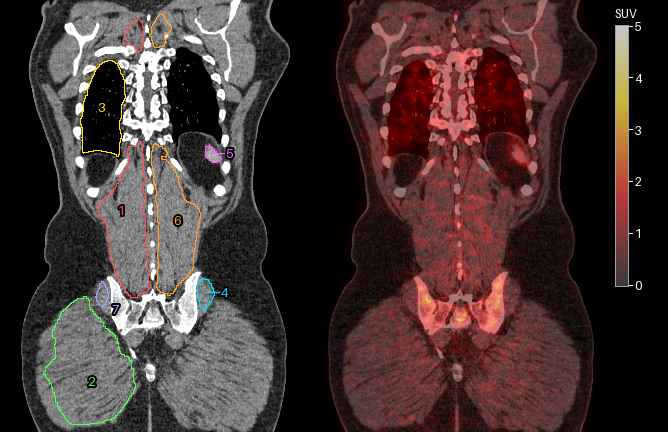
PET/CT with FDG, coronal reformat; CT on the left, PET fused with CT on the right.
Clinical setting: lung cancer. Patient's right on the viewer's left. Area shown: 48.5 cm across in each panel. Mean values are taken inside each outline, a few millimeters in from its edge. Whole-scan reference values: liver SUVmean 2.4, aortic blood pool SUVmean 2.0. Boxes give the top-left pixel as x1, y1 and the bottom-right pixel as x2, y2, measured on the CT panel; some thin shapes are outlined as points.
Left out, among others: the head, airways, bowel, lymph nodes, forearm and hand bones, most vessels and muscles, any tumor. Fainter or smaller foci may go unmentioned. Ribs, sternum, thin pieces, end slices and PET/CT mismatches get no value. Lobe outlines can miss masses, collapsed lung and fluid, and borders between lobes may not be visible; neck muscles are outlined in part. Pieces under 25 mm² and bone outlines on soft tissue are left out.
The plane lies in the back part of the trunk.
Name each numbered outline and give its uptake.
1: right deep back muscles, SUVmean 0.8
2: right gluteus maximus, SUVmean 0.6
3: right lower lobe, SUVmean 1.1, below the liver
4: left gluteus medius, SUVmean 0.6
5: spleen
6: left deep back muscles, SUVmean 0.9
7: right gluteus medius
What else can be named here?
Left lower lobe: x1=167 y1=48 x2=220 y2=141; SUVmean 0.9, well below the liver
Left gluteus maximus: x1=160 y1=300 x2=265 y2=430; SUVmean 0.7
Left ilium: x1=178 y1=271 x2=200 y2=332; SUVmean 2.1
Right ilium: x1=107 y1=276 x2=128 y2=327; SUVmean 2.0
Sacrum and coccyx: x1=121 y1=289 x2=183 y2=334 and x1=145 y1=364 x2=154 y2=380 and x1=131 y1=350 x2=135 y2=357; SUVmean 1.7
Left scapula: outline 233,0 239,0 239,2 224,31 230,61 229,71 225,78 224,71 229,66 226,42 219,33 202,32 196,20 203,29 210,32 217,31 229,20 230,6
Right scapula: outline 68,23 72,24 80,35 89,35 93,32 96,24 98,25 93,37 81,46 74,74 74,59 79,53 79,43 72,34 67,32 65,24
Vertebrae (parts of 15 levels): x1=147 y1=15 x2=149 y2=19 and x1=145 y1=26 x2=147 y2=31 and x1=143 y1=38 x2=149 y2=47 and x1=126 y1=45 x2=134 y2=55 and x1=138 y1=48 x2=166 y2=62 and x1=129 y1=63 x2=143 y2=77 and x1=148 y1=63 x2=162 y2=73 and x1=132 y1=75 x2=142 y2=90 and x1=151 y1=75 x2=158 y2=88 and x1=132 y1=93 x2=142 y2=117 and x1=150 y1=95 x2=159 y2=115 and x1=127 y1=119 x2=165 y2=140 and x1=130 y1=138 x2=137 y2=145 and x1=157 y1=138 x2=164 y2=145 and x1=146 y1=146 x2=148 y2=158 and x1=147 y1=167 x2=150 y2=175 and x1=147 y1=184 x2=152 y2=192 and x1=148 y1=204 x2=152 y2=213 and x1=150 y1=241 x2=153 y2=245 and x1=150 y1=264 x2=154 y2=265 and x1=150 y1=269 x2=154 y2=278; SUVmean 1.4
Right ribs: x1=95 y1=46 x2=125 y2=55 and x1=118 y1=59 x2=128 y2=68 and x1=83 y1=65 x2=94 y2=73 and x1=126 y1=73 x2=132 y2=83 and x1=79 y1=83 x2=86 y2=91 and x1=126 y1=90 x2=132 y2=102 and x1=75 y1=103 x2=82 y2=113 and x1=123 y1=110 x2=129 y2=124 and x1=73 y1=127 x2=79 y2=138 and x1=122 y1=132 x2=130 y2=140 and x1=75 y1=157 x2=82 y2=167 and x1=115 y1=159 x2=126 y2=173 and x1=87 y1=188 x2=97 y2=196
Left ribs: x1=184 y1=36 x2=201 y2=42 and x1=166 y1=49 x2=174 y2=56 and x1=203 y1=55 x2=214 y2=64 and x1=163 y1=59 x2=169 y2=68 and x1=212 y1=73 x2=220 y2=83 and x1=161 y1=73 x2=165 y2=87 and x1=218 y1=89 x2=223 y2=98 and x1=160 y1=89 x2=166 y2=103 and x1=219 y1=109 x2=225 y2=120 and x1=163 y1=110 x2=168 y2=124 and x1=222 y1=134 x2=227 y2=145 and x1=164 y1=134 x2=172 y2=142 and x1=171 y1=159 x2=180 y2=170 and x1=223 y1=161 x2=229 y2=172 and x1=215 y1=185 x2=223 y2=194